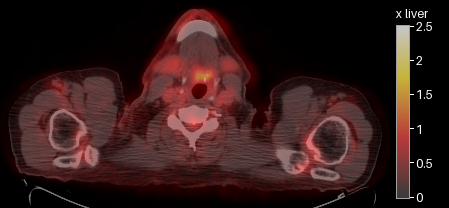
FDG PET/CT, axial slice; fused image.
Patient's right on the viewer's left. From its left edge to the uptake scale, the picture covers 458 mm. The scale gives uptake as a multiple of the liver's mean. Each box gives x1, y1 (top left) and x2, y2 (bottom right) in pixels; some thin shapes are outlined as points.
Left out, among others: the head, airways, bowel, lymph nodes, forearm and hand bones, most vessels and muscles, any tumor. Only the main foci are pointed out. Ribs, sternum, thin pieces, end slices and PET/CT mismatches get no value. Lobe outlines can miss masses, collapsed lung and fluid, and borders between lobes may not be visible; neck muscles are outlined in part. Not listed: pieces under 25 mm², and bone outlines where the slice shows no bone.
Level of the middle cervical spine.
On this slice:
Left deep back muscles (part): x1=199 y1=139 x2=218 y2=157; mean uptake 0.3 times the liver's
Right deep back muscles (part): x1=162 y1=139 x2=183 y2=156
Left clavicle: x1=277 y1=150 x2=307 y2=173; mean uptake 0.2 times the liver's
Right clavicle: x1=84 y1=147 x2=96 y2=164
Left humerus: x1=307 y1=117 x2=348 y2=165; mean uptake 0.2 times the liver's
Right humerus: x1=49 y1=109 x2=85 y2=151; mean uptake 0.2 times the liver's
Left scapula: x1=308 y1=157 x2=337 y2=179; mean uptake 0.2 times the liver's
Right scapula: x1=54 y1=148 x2=83 y2=166; mean uptake 0.3 times the liver's
Cervical vertebrae (parts of two levels): x1=179 y1=106 x2=207 y2=122 and x1=213 y1=112 x2=220 y2=115 and outline 170,115 173,115 189,133 195,133 205,122 213,118 217,125 198,135 193,142 194,149 190,145 189,138 180,129 168,124